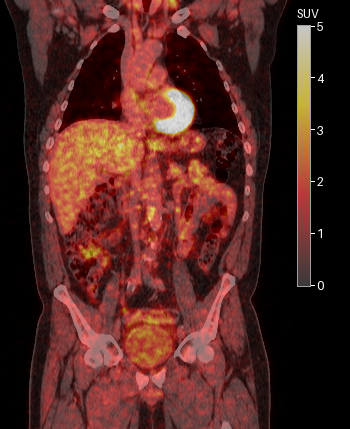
PET/CT with FDG, coronal reformat; fused image.
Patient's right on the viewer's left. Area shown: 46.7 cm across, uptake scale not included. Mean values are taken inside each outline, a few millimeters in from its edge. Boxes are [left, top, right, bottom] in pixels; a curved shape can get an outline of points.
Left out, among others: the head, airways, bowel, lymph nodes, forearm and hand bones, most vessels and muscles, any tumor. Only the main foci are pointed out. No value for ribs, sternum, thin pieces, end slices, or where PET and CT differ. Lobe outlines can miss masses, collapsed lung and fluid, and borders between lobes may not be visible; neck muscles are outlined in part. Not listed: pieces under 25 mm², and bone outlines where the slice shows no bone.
The plane lies in the middle of the trunk.
[{"structure": "bladder", "location": "[125, 326, 171, 366]", "uptake": "SUV up to 3.3 here"}, {"structure": "liver", "location": "[48, 120, 143, 235]", "uptake": "mean SUV 2.5"}, {"structure": "lower lobe of the left lung", "location": "[201, 101, 239, 136] and [193, 126, 198, 128]", "uptake": "mean SUV 0.3, well below the liver"}, {"structure": "lower lobe of the right lung", "location": "outline 73,112 115,114 117,119 110,119 109,117 76,119 59,130 64,114 72,114"}, {"structure": "middle lobe of the right lung", "location": "[65, 90, 120, 115]", "uptake": "mean SUV 0.6, well below the liver"}, {"structure": "upper lobe of the left lung", "location": "[165, 36, 229, 115]", "uptake": "mean SUV 0.5, well below the liver"}, {"structure": "upper lobe of the right lung", "location": "[69, 32, 123, 96]", "uptake": "mean SUV 0.4, well below the liver"}, {"structure": "pancreas", "location": "[168, 163, 184, 177]", "uptake": "mean SUV 2.6, similar to the liver"}, {"structure": "stomach with its contents", "location": "[177, 131, 206, 153] and [158, 144, 173, 151]", "uptake": "mean SUV 2.0, below the liver"}, {"structure": "left lobe of the thyroid", "location": "[148, 0, 161, 14]", "uptake": "mean SUV 1.7, below the liver"}, {"structure": "right lobe of the thyroid", "location": "[132, 0, 142, 12]"}, {"structure": "heart muscle", "location": "outline 173,96 184,97 192,105 192,123 179,132 167,132 157,125 157,122 160,122 165,126 178,126 184,121 185,109 179,102 173,100", "uptake": "above the display maximum of SUV 5"}, {"structure": "left atrium", "location": "[149, 92, 170, 119]", "uptake": "mean SUV 1.8, below the liver"}, {"structure": "right atrium", "location": "[119, 92, 146, 123]", "uptake": "mean SUV 1.8, below the liver"}, {"structure": "left ventricle", "location": "[159, 99, 185, 125]", "uptake": "above the display maximum of SUV 5"}, {"structure": "aorta", "location": "[130, 41, 161, 93] and [146, 178, 162, 229] and [151, 242, 156, 246]", "uptake": "mean SUV 1.7, below the liver"}, {"structure": "left iliac artery", "location": "[156, 277, 164, 289]"}, {"structure": "left external iliac artery", "location": "[177, 324, 182, 329]"}, {"structure": "right iliac artery", "location": "[127, 279, 136, 291]"}, {"structure": "right external iliac artery", "location": "[115, 320, 119, 329]"}, {"structure": "left common iliac vein", "location": "[143, 268, 156, 287]"}, {"structure": "left external iliac or femoral vein", "location": "[177, 330, 183, 338]"}, {"structure": "right common iliac vein", "location": "[130, 264, 141, 280]"}, {"structure": "right external iliac vein", "location": "[113, 328, 119, 338]"}, {"structure": "IVC", "location": "[129, 163, 143, 263] and [126, 120, 143, 138]", "uptake": "mean SUV 1.9, below the liver"}, {"structure": "portal or splenic vein", "location": "[92, 159, 125, 173] and [166, 174, 170, 177]", "uptake": "mean SUV 2.1, below the liver"}, {"structure": "pulmonary artery", "location": "[147, 66, 165, 87]", "uptake": "mean SUV 1.9, below the liver"}, {"structure": "left gluteus medius", "location": "[229, 290, 242, 336]", "uptake": "mean SUV 1.0"}, {"structure": "right gluteus medius", "location": "[54, 317, 60, 338]"}, {"structure": "left gluteus minimus", "location": "[219, 300, 232, 344]", "uptake": "mean SUV 1.0"}, {"structure": "right gluteus minimus", "location": "[59, 303, 72, 342]", "uptake": "mean SUV 1.0"}, {"structure": "left iliopsoas muscle", "location": "[174, 264, 220, 331] and [205, 354, 223, 387]", "uptake": "mean SUV 0.9"}, {"structure": "right iliopsoas muscle", "location": "[73, 277, 117, 334] and [74, 367, 90, 389]", "uptake": "mean SUV 1.0"}, {"structure": "left iliac bone, acetabulum and superior pubic ramus", "location": "outline 224,274 232,275 233,284 225,292 220,302 214,338 201,341 192,361 183,361 179,357 174,357 174,352 183,339 190,333 200,332 204,327 205,320 218,295", "uptake": "mean SUV 1.2"}, {"structure": "left pubis", "location": "[152, 369, 164, 387]", "uptake": "mean SUV 1.3"}, {"structure": "right iliac bone and acetabulum", "location": "outline 59,285 64,285 68,297 93,332 111,335 121,352 120,361 109,366 105,364 94,347 87,346 80,340 68,307 54,295 55,287", "uptake": "mean SUV 1.1"}, {"structure": "right pubis", "location": "[135, 373, 147, 389]", "uptake": "mean SUV 1.7"}, {"structure": "left clavicle", "location": "[172, 7, 188, 23]", "uptake": "mean SUV 0.7"}, {"structure": "right clavicle", "location": "[103, 6, 118, 18]", "uptake": "mean SUV 0.6"}, {"structure": "left femur", "location": "[197, 345, 213, 362] and [221, 420, 231, 428]", "uptake": "mean SUV 0.8"}, {"structure": "right femur", "location": "[84, 347, 101, 368]", "uptake": "mean SUV 0.8"}, {"structure": "right ribs", "location": "[108, 24, 118, 33] and [90, 41, 96, 48] and [77, 60, 82, 68] and [68, 81, 73, 89] and [61, 101, 66, 110] and [55, 120, 60, 130] and [46, 139, 52, 149] and [43, 163, 47, 171] and [45, 185, 48, 194] and [45, 212, 52, 222]"}, {"structure": "left ribs", "location": "[177, 26, 188, 38] and [200, 43, 206, 50] and [216, 62, 221, 70] and [224, 82, 228, 91] and [231, 103, 236, 113] and [238, 124, 243, 132] and [244, 142, 250, 153] and [246, 165, 251, 175] and [245, 185, 248, 194] and [243, 212, 247, 220]"}]
A focus of increased uptake lies in the lower neck, left of the midline, at [170, 0, 173, 1]; SUV up to 3.9 here.